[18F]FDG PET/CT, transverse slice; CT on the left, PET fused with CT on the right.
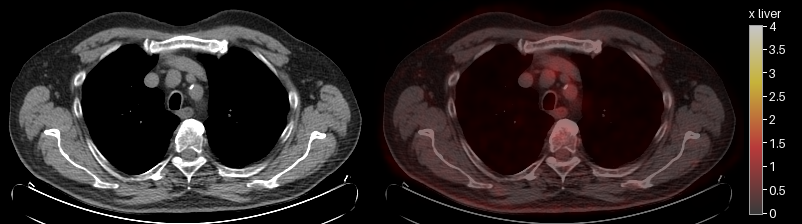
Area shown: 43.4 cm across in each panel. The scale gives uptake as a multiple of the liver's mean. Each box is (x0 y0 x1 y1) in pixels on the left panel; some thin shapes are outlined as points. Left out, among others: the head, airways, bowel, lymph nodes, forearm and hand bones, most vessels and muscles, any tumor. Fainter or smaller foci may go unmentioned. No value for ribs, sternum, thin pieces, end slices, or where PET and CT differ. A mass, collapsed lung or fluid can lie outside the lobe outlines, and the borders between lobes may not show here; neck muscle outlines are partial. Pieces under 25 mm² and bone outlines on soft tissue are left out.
Thoracic level.
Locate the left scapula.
Outline 313,131 323,133 324,137 311,141 307,154 278,178 278,185 267,186 259,182 248,185 253,180 268,180 293,164 305,153.
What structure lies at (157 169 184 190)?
Right deep back muscles, mean uptake 0.2 times the liver's.
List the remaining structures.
Sternum: (156 36 210 51)
Left upper lobe: (201 49 288 165); mean uptake 0.2 times the liver's
Right scapula: outline 52,128 59,131 60,145 74,163 85,168 101,181 115,183 117,186 94,185 92,176 69,161 60,151 58,140 45,133 46,130
Right upper lobe: (82 45 178 174); mean uptake 0.2 times the liver's
Left deep back muscles: (193 167 218 188); mean uptake 0.3 times the liver's
Vertebrae (parts of three levels): (175 120 203 152) and (193 121 201 126) and (172 158 205 180) and (158 172 164 178); mean uptake 0.6 times the liver's
Left ribs: (257 55 275 73) and (289 94 296 107) and (281 124 291 141) and (228 167 263 176)
Right ribs: (100 47 117 59) and (74 73 84 86) and (74 101 81 117) and outline 90,143 107,161 108,167 125,179 134,179 140,174 165,162 156,178 139,180 121,179 110,173 97,160 89,146